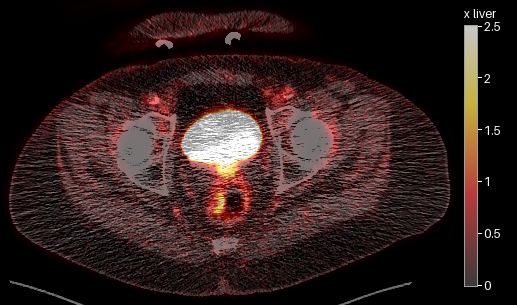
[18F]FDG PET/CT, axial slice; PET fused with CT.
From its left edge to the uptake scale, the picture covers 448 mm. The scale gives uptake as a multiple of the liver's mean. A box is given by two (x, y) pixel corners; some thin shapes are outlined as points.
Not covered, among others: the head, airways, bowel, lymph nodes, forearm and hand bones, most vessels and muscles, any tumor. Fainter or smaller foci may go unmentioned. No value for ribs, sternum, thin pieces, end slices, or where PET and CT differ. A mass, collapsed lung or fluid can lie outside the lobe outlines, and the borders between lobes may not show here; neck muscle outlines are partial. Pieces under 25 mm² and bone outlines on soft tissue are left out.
Pelvic level.
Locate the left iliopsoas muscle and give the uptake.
At (297, 89)-(336, 110); about 0.3 x liver.
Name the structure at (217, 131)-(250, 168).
Bladder, peak above the display maximum of 2.5 x liver.
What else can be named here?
Right gluteus minimus: outline (93, 140) (99, 140) (109, 160) (123, 175) (122, 179) (116, 179) (96, 162) (90, 151); about 0.2 x liver
Right external iliac or femoral vein: (158, 100)-(169, 111)
Left gluteus maximus: outline (377, 177) (384, 180) (384, 188) (376, 204) (368, 210) (321, 228) (279, 253) (265, 256) (246, 253) (247, 243) (289, 209); about 0.2 x liver
Right iliopsoas muscle: (110, 95)-(143, 114); about 0.2 x liver
Right gluteus maximus: (72, 189)-(202, 262); about 0.2 x liver
Right external iliac or femoral artery: (147, 94)-(159, 103)
Left gluteus minimus: (334, 114)-(359, 168); about 0.2 x liver
Coccyx or lowest sacrum: (212, 237)-(237, 253)
Right iliac bone and acetabulum: (119, 112)-(176, 195); about 0.2 x liver
Left pelvic bone around the acetabulum: (265, 106)-(327, 193); about 0.2 x liver
Right gluteus medius: (59, 121)-(97, 188); about 0.2 x liver
Left gluteus medius: (345, 125)-(379, 182); about 0.3 x liver
Left external iliac or femoral artery: (283, 88)-(294, 97)
Left external iliac or femoral vein: (274, 94)-(282, 103)
Right femur: (114, 128)-(153, 163); about 0.0 x liver
Left femur: (289, 116)-(333, 160); about 0.1 x liver
On PET there is increased uptake at (182, 110)-(261, 171), in or next to the bladder (peak above the display maximum of 2.5 x liver). The bladder's area of uptake on PET is larger than its outline on the CT.